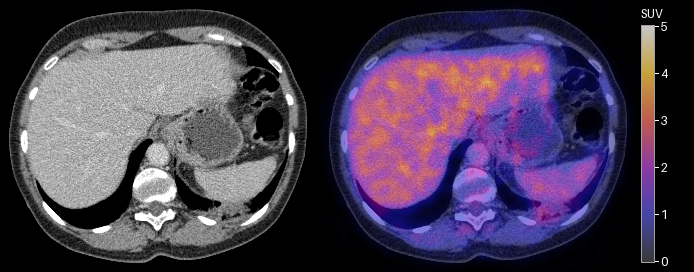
18F-FDG PET/CT, axial slice; CT on the left, PET fused with CT on the right.
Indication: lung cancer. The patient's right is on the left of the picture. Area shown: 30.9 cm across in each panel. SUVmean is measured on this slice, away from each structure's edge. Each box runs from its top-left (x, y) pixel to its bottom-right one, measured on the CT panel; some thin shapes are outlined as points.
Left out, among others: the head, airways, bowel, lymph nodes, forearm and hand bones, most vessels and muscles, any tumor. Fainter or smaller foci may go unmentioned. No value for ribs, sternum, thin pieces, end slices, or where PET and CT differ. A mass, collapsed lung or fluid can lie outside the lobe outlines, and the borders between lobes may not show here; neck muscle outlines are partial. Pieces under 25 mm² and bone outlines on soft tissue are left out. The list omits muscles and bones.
Lower chest and upper abdomen.
[{"structure": "liver", "location": "(28, 44) to (226, 208)", "uptake": "mean SUV 2.5"}, {"structure": "lower lobe of the left lung", "location": "outline (176, 179) (193, 195) (201, 198) (202, 201) (209, 202) (208, 206) (202, 207) (201, 204) (200, 209) (190, 208) (178, 191) (179, 185) (176, 183) and outline (284, 164) (271, 197) (263, 206) (252, 211) (253, 199) (272, 183)"}, {"structure": "lower lobe of the right lung", "location": "outline (145, 142) (149, 143) (132, 178) (126, 208) (114, 220) (94, 228) (81, 228) (62, 218) (45, 201) (44, 195) (56, 206) (70, 212) (101, 206) (118, 194) (131, 156)", "uptake": "mean SUV 0.6"}, {"structure": "upper lobe of the left lung", "location": "(245, 47) to (271, 68)"}, {"structure": "spleen", "location": "(195, 155) to (277, 201)", "uptake": "mean SUV 1.8"}, {"structure": "stomach with its contents", "location": "(164, 78) to (243, 171) and (208, 53) to (220, 78)", "uptake": "mean SUV 1.4"}, {"structure": "aorta", "location": "(145, 142) to (169, 164)", "uptake": "mean SUV 1.6"}, {"structure": "IVC", "location": "(124, 129) to (141, 143)"}]